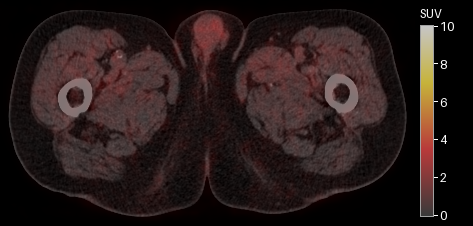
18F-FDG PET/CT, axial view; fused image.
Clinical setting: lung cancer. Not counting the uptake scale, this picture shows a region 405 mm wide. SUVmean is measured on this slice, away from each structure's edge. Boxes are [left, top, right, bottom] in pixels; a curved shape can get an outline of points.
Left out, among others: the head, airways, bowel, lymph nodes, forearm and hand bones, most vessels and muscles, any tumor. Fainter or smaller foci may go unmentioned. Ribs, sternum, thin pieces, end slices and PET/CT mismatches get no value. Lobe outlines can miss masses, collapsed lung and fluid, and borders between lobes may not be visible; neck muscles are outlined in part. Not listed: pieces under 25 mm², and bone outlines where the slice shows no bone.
Upper thighs.
| Structure | Location | Uptake |
|---|---|---|
| left gluteus maximus | [309, 138, 356, 172] | SUVmean about 0.4 |
| right gluteus maximus | [58, 140, 120, 177] | SUVmean about 0.4 |
| left femur | [325, 74, 358, 113] | SUVmean about 0.5 |
| right femur | [58, 78, 91, 116] | SUVmean about 0.6 |